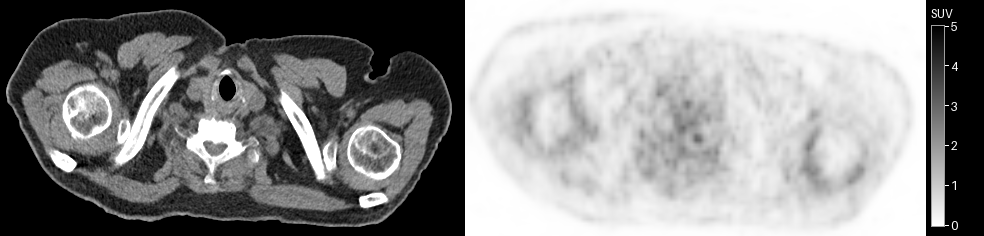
18F-FDG PET/CT, transverse slice; CT on the left, PET in inverted gray scale on the right.
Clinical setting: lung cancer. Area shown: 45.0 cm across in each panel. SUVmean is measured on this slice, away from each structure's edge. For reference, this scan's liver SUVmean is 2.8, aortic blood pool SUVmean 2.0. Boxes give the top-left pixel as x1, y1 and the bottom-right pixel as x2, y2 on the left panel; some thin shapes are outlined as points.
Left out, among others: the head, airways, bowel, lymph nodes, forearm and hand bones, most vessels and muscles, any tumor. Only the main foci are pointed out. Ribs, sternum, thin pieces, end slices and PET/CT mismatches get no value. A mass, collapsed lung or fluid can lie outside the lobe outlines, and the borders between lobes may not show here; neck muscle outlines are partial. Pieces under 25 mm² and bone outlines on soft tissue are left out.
Level of the lower cervical spine.
[{"structure": "left thyroid lobe", "location": "x1=242 y1=89 x2=249 y2=107"}, {"structure": "right thyroid lobe", "location": "x1=204 y1=79 x2=209 y2=110"}, {"structure": "left deep back muscles (part)", "location": "x1=220 y1=160 x2=250 y2=187", "uptake": "SUVmean about 1.4"}, {"structure": "right deep back muscles (part)", "location": "x1=174 y1=151 x2=200 y2=180", "uptake": "SUVmean about 1.5"}, {"structure": "left clavicle", "location": "outline 282,92 306,118 330,175 328,179 318,177 280,101", "uptake": "SUVmean about 0.5"}, {"structure": "right clavicle", "location": "outline 173,67 178,75 155,108 140,147 130,158 116,164 115,153 132,132 146,97", "uptake": "SUVmean about 0.7"}, {"structure": "left humerus", "location": "x1=347 y1=125 x2=400 y2=179", "uptake": "SUVmean about 0.6"}, {"structure": "right humerus", "location": "x1=62 y1=85 x2=111 y2=141", "uptake": "SUVmean about 0.7"}, {"structure": "left scapula", "location": "x1=323 y1=145 x2=336 y2=174 and x1=360 y1=192 x2=386 y2=207", "uptake": "SUVmean about 0.7"}, {"structure": "right scapula", "location": "x1=51 y1=151 x2=76 y2=171 and x1=115 y1=122 x2=132 y2=149", "uptake": "SUVmean about 1.0"}, {"structure": "vertebrae (parts of three levels)", "location": "x1=206 y1=120 x2=230 y2=131 and outline 201,120 215,132 227,131 233,124 233,139 237,143 249,138 254,138 257,143 218,163 211,171 206,161 189,148 188,140 175,130 179,126 196,135 and x1=249 y1=151 x2=257 y2=162 and x1=204 y1=177 x2=213 y2=182", "uptake": "SUVmean about 1.7"}]